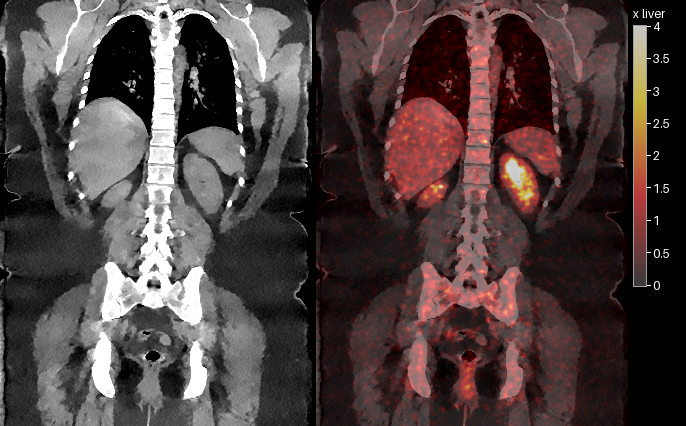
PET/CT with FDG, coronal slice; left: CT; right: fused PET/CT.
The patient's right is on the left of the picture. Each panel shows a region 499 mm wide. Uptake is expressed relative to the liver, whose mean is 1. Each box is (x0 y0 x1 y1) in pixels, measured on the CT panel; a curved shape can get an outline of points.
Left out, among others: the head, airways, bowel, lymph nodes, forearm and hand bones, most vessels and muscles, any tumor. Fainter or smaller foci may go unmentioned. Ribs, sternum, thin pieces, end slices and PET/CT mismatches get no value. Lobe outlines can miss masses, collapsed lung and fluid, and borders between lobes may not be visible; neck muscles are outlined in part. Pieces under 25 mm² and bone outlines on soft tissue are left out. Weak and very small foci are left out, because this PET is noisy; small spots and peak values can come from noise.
The plane lies in the back part of the trunk.
| Structure | Location | Uptake |
|---|---|---|
| left kidney | (183 152 221 211) | above 4 times the liver's mean, the top of the scale |
| right kidney | (102 180 130 206) | - |
| liver | (75 97 145 198) | mean uptake on this slice 1.0 times the whole liver's mean |
| left lower lobe | (178 69 237 140) | mean uptake 0.4 times the liver's |
| right lower lobe | (85 55 153 129) | mean uptake 0.4 times the liver's |
| left upper lobe | (180 12 235 101) | mean uptake 0.3 times the liver's |
| right upper lobe | (93 14 150 64) | mean uptake 0.3 times the liver's |
| spleen | (188 126 240 174) | mean uptake 0.9 times the liver's |
| aorta | (174 51 185 78) | mean uptake 0.8 times the liver's |
| left deep back muscles | (173 232 201 268) and (169 0 179 5) | mean uptake 0.2 times the liver's |
| right deep back muscles | (112 232 139 268) and (144 0 154 5) | mean uptake 0.2 times the liver's |
| left gluteus maximus | (218 289 262 425) | mean uptake 0.3 times the liver's |
| right gluteus maximus | (35 285 84 425) | mean uptake 0.2 times the liver's |
| left gluteus medius | (200 276 215 310) | mean uptake 0.3 times the liver's |
| right gluteus medius | (87 267 106 320) | mean uptake 0.2 times the liver's |
| left psoas | (172 185 187 216) | mean uptake 0.2 times the liver's |
| right psoas | (129 186 144 223) | mean uptake 0.2 times the liver's |
| left ilium | (183 266 203 323) | mean uptake 1.0 times the liver's |
| left hip bone | (183 342 206 398) | mean uptake 0.7 times the liver's |
| right hip bone | (91 331 113 396) | mean uptake 0.7 times the liver's |
| right ilium | (102 261 123 319) | mean uptake 0.9 times the liver's |
| sacrum | (117 277 145 314) and (161 280 186 318) and (141 292 163 308) | mean uptake 0.9 times the liver's |
| left scapula | outline 248,4 251,5 248,23 256,35 258,49 265,61 263,79 257,56 255,37 245,22 236,16 245,16 and (222 6 234 15) | - |
| right scapula | outline 75,0 79,1 78,4 83,10 92,9 101,1 97,8 83,11 76,24 69,31 61,68 57,73 57,56 65,44 67,31 77,19 | - |
| vertebrae (parts of 17 levels) | (154 5 171 14) and (168 9 181 21) and (147 11 159 21) and (168 24 174 39) and (156 27 160 39) and (154 40 173 53) and (154 54 172 66) and (154 69 172 81) and (154 84 172 96) and (152 99 173 111) and (152 114 173 128) and (149 130 173 144) and (147 147 173 161) and (147 165 173 181) and (147 185 170 201) and (145 205 153 226) and (163 206 170 219) and outline 147,222 150,222 148,228 154,234 163,232 166,224 172,234 175,230 183,230 184,233 172,236 166,235 164,253 161,251 157,239 153,241 151,250 146,251 147,235 145,233 143,235 140,234 and (140 244 145 251) and (166 244 172 258) and (143 249 167 271) and (140 264 143 270) and (166 264 171 271) and (142 271 167 281) | mean uptake 0.9 times the liver's |
| right ribs | (127 9 148 19) and (108 15 123 24) and (151 27 155 35) and (94 39 99 45) and (151 40 154 46) and (87 55 93 63) and (83 72 89 78) and (82 86 86 91) and (79 100 83 108) and (73 119 78 126) and (69 142 73 149) and (68 172 73 179) and (79 192 83 198) | - |
| left ribs | outline 185,7 186,9 206,12 215,20 212,20 208,16 205,16 201,13 188,13 180,16 and (175 25 179 33) and (226 39 231 46) and (175 40 177 45) and (232 60 237 68) and (235 79 240 86) and (236 94 241 101) and (236 107 241 114) and (237 124 242 131) and (240 146 243 156) and (238 177 243 186) and (227 200 231 206) | - |
Increased uptake in or close to the left kidney lies at (186 157 217 204); peak above 4 times the liver's mean, the top of the scale. On PET there is increased uptake at (115 185 126 191), in or next to the right kidney (peak above 4 times the liver's mean, the top of the scale).